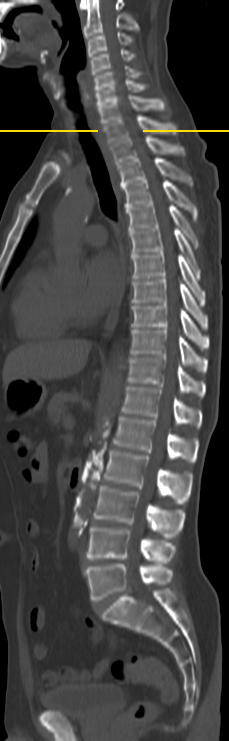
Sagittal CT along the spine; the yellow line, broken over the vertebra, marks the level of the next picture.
Level: T1.
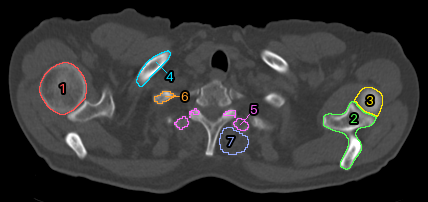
Transverse CT slice, bone window.
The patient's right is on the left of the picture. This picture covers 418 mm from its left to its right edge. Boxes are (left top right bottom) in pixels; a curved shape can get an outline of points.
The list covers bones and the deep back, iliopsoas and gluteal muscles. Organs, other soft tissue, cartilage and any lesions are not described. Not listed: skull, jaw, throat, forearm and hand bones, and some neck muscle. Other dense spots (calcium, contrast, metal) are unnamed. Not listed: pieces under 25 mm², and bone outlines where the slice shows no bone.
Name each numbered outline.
1: right humerus
2: left scapula
3: left humerus
4: right clavicle
5: T2
6: right rib 1
7: left paraspinal muscles
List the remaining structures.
T1: (196 81 230 106) and outline 191,113 201,113 209,121 216,121 222,115 233,116 219,128 212,155 206,154 208,131 201,121 191,118
Left rib 1: (264 93 284 106)
Left rib 2: (250 117 268 128)
Left clavicle: (261 50 289 74)
Right scapula: (64 89 114 122) and (64 131 86 157)
Right paraspinal muscles: (177 124 204 151)